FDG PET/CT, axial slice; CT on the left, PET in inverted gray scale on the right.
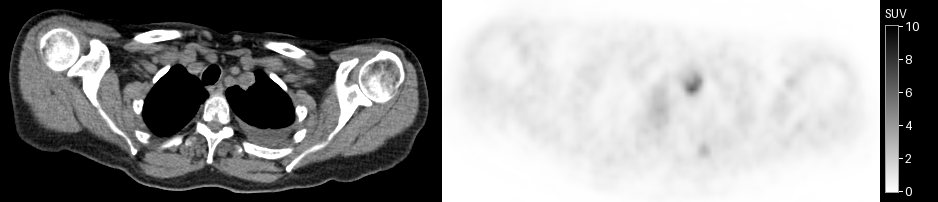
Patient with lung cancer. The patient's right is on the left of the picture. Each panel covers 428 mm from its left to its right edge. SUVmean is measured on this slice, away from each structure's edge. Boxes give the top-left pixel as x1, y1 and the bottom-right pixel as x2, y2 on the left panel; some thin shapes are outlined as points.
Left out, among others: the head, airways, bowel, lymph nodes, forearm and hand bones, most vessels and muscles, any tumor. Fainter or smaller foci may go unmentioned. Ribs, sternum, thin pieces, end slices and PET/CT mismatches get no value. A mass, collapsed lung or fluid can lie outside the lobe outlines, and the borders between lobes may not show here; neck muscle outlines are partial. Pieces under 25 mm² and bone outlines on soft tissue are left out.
Lower neck and top of the chest.
| Structure | Location | Uptake |
|---|---|---|
| upper lobe of the left lung | x1=227 y1=71 x2=293 y2=127 | mean SUV 0.8 |
| upper lobe of the right lung | x1=144 y1=66 x2=207 y2=136 | mean SUV 0.5 |
| left paraspinal muscles | x1=216 y1=140 x2=241 y2=162 | mean SUV 0.9 |
| right paraspinal muscles | x1=179 y1=137 x2=207 y2=160 | mean SUV 1.0 |
| left clavicle | x1=266 y1=43 x2=304 y2=58 | - |
| right clavicle | x1=135 y1=31 x2=180 y2=42 | - |
| left humerus | x1=358 y1=51 x2=403 y2=102 | mean SUV 0.6 |
| right humerus | x1=39 y1=28 x2=79 y2=70 | mean SUV 0.6 |
| left scapula | outline 353,59 357,62 347,79 358,84 371,104 359,105 318,153 305,153 288,170 287,166 305,147 320,143 336,127 339,116 336,74 342,63 | mean SUV 0.9 |
| right scapula | outline 92,39 101,42 108,52 108,66 97,92 99,107 118,129 132,138 134,153 129,151 127,139 108,130 98,109 84,92 81,78 68,75 76,61 90,52 | mean SUV 0.9 |
| vertebra | x1=204 y1=97 x2=229 y2=122 and outline 201,124 213,134 218,134 225,127 232,131 230,136 222,137 215,144 210,162 208,162 210,149 207,137 197,128 | mean SUV 2.3 |
| right ribs | x1=153 y1=66 x2=169 y2=82 and x1=134 y1=100 x2=143 y2=113 and x1=136 y1=132 x2=149 y2=142 and x1=164 y1=138 x2=181 y2=146 | - |
| left ribs | x1=270 y1=74 x2=286 y2=90 and x1=296 y1=106 x2=306 y2=120 and x1=294 y1=129 x2=304 y2=142 and x1=243 y1=143 x2=290 y2=157 | - |
Focal uptake in the left lung field, in or next to the upper lobe of the left lung, at x1=242 y1=74 x2=259 y2=94: SUV up to 6.3 here.